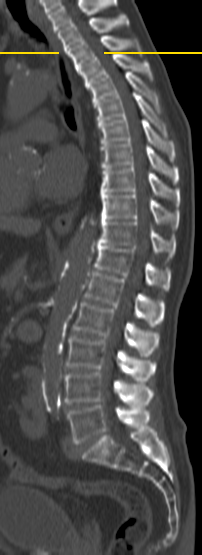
Sagittal CT along the spine; the yellow line, broken over the vertebra, marks the level of the next picture.
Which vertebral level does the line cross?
The slice is at T3.
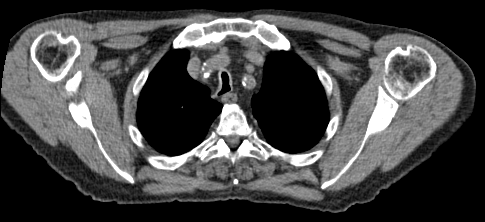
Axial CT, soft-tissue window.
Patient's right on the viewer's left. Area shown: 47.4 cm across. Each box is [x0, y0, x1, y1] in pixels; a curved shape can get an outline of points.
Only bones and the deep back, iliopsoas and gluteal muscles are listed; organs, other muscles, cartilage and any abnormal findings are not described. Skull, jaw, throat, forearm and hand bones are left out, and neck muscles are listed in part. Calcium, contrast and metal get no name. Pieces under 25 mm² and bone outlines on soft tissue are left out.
T3 vertebra: [217, 106, 250, 134]. Part of T4: [201, 140, 228, 161] and [238, 140, 267, 161]. Left 1st rib at [282, 40, 290, 50]. The left 2nd rib is at [318, 69, 331, 93]. The left 3rd rib is at [326, 117, 337, 139]. Left 4th rib at outline 252,133 274,149 289,155 318,151 322,153 310,164 291,164 288,159 268,155 254,142. The right 1st rib is at [174, 38, 178, 47]. The right 2nd rib is at [134, 69, 146, 94]. Right 3rd rib at [129, 126, 142, 147]. Right 4th rib at outline 214,133 216,137 211,145 199,156 192,156 177,167 161,168 149,161 151,157 177,157 187,153. Sternum at [204, 19, 257, 41]. Left humerus: [383, 45, 435, 100]. Right humerus at [30, 30, 80, 82]. The left scapula is at outline 379,86 398,105 393,116 383,129 367,137 346,170 323,187 323,183 335,177 359,149. Right scapula at outline 78,71 81,80 77,96 87,105 103,149 130,175 131,181 114,168 92,131 81,126 69,109 72,99 64,87. Left deep back muscles at [238, 158, 271, 181]. Right deep back muscles at [195, 158, 230, 182].